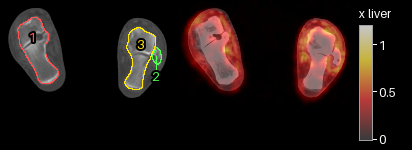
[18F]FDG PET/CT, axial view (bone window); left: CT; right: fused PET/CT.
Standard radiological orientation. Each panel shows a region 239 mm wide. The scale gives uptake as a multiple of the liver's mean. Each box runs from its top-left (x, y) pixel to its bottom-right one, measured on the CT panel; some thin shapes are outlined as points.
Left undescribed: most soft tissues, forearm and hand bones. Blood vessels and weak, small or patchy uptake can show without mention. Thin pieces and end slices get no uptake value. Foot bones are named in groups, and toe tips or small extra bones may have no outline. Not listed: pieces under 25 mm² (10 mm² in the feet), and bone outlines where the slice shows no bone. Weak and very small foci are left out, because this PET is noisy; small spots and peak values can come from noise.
Ankle or foot level.
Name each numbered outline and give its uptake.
1: right tarsal bones, mean uptake 0.2 times the liver's
2: left fibula
3: left tarsal bones, mean uptake 0.2 times the liver's